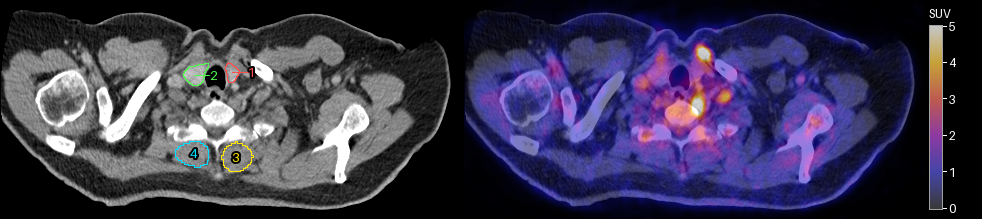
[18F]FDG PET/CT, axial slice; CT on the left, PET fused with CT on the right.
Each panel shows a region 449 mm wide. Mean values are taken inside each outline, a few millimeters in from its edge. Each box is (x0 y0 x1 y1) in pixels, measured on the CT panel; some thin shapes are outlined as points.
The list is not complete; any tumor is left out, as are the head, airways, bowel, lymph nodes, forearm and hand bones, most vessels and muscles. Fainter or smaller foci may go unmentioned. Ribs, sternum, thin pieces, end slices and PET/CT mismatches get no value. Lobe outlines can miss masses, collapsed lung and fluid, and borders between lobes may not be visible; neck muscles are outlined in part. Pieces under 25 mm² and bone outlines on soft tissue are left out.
Level of the thoracic inlet.
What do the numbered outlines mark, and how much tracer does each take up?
1: left lobe of the thyroid
2: right lobe of the thyroid, mean SUV 2.0
3: left paraspinal muscles, mean SUV 1.4
4: right paraspinal muscles, mean SUV 1.3
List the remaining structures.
Left clavicle: (250 59 272 79); mean SUV 1.3
Right clavicle: outline 158,70 161,72 159,79 141,102 126,132 117,139 108,140 102,132 122,116 141,83; mean SUV 0.8
Right humerus: (36 70 88 127); mean SUV 0.9
Left scapula: outline 354,104 364,110 368,123 348,139 344,180 337,182 334,175 336,151 333,148 316,149; mean SUV 1.8
Right scapula: (97 88 112 131) and (47 136 74 155); mean SUV 1.0
Vertebrae (parts of two levels): (201 100 233 124) and (174 125 207 140) and (224 126 257 140) and (214 140 222 147); mean SUV 2.8
Right rib: (168 126 175 133)
Left rib: (254 123 273 134)
Focal uptake in the lower neck, left of the midline, at (234 48 245 60): peak above the display maximum of SUV 5. Focal uptake in the lower neck, left of the midline, next to the spine, at (228 97 238 114): peak above the display maximum of SUV 5. Uptake next to a vertebra can come from degenerative change or muscle, though infection, inflammation or a tumor can look alike.